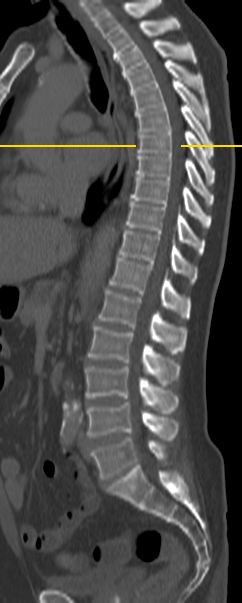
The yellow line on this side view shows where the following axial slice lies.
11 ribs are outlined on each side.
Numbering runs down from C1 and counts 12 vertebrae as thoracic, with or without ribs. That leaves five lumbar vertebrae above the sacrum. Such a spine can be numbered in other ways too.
The line runs through the body of T7.
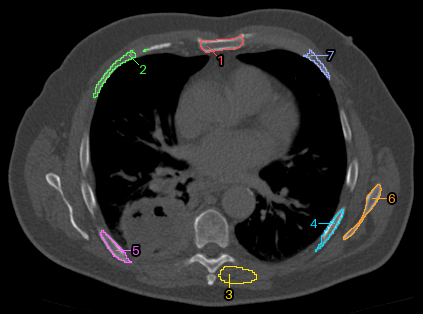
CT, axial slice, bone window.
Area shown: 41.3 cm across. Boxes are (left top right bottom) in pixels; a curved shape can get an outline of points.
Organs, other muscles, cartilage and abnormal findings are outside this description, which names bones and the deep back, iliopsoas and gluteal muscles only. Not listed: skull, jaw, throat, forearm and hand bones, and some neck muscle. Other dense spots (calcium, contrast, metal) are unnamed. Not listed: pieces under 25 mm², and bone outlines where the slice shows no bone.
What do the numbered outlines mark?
1: sternum
2: right 4th rib
3: left deep back muscles
4: left 7th rib
5: right 7th rib
6: left scapula
7: left 4th rib
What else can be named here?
Part of T6: (207 274 215 284)
T7 vertebra: (195 209 227 248) and (175 254 235 271)
Left 5th rib: (341 110 349 142)
Left 6th rib: (346 161 357 191)
Right 5th rib: (80 137 88 174)
Right 6th rib: (81 183 95 216)
Right scapula: outline 48,173 59,177 63,194 72,209 73,220 87,235 87,239 71,223 68,207 61,194 46,180 45,177
Right deep back muscles: (161 264 205 283)